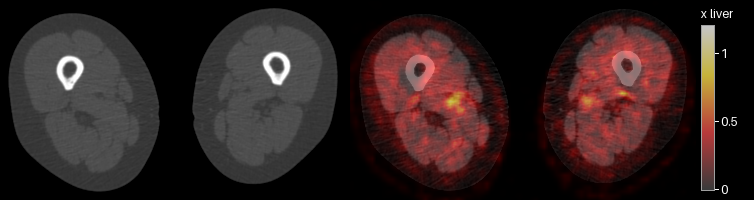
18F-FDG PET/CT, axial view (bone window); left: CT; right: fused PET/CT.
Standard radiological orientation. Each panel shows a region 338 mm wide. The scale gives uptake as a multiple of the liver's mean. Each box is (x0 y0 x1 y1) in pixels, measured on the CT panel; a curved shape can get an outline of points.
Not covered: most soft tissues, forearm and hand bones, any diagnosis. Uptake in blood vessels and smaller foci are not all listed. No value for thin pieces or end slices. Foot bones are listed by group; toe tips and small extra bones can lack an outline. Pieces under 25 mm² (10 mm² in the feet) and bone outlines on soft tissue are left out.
Thigh level.
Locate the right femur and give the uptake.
At (56 54 84 90); mean uptake 0.2 times the liver's.
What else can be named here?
Left femur: (262 50 290 85); mean uptake 0.1 times the liver's